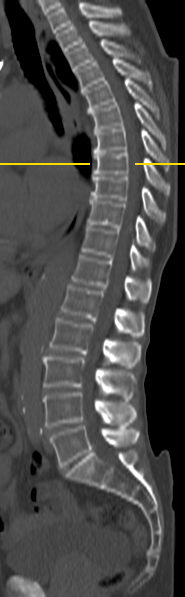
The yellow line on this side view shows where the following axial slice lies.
The line crosses the T8 vertebral body.
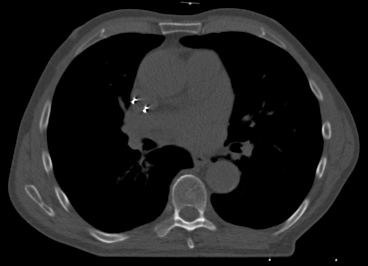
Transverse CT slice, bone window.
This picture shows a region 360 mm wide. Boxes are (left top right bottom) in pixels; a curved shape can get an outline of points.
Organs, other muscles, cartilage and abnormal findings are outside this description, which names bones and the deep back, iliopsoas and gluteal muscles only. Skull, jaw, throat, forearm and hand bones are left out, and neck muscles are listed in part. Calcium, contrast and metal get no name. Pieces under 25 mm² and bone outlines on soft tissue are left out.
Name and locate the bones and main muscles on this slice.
The part of T7 is at (187 238 193 246). T8 vertebra: (154 175 216 236). Left 4th rib at (265 35 286 48). The left 5th rib is at (310 80 323 100). The left 6th rib is at (322 123 330 139). Left 7th rib: (316 158 326 179). The left 8th rib is at (273 200 307 234). Right 4th rib at (74 29 106 56). Right 5th rib: (39 103 50 131). The right 6th rib is at (42 152 52 172). Right 7th rib: (56 187 69 211). The right 8th rib is at (90 230 129 242). Sternum at (159 22 201 33). Right scapula at (25 185 53 215). The left deep back muscles are at (196 230 243 245). The right deep back muscles are at (145 229 184 246).